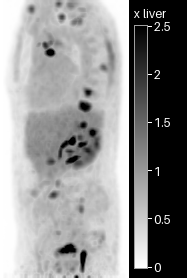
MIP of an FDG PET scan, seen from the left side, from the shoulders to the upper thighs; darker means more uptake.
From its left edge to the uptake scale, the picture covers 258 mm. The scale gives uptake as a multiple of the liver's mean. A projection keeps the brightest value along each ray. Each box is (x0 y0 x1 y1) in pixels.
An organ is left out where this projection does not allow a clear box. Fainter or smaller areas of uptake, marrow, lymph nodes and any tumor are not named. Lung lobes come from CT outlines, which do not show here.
From top to bottom:
- Liver: (21 103 105 183); projected value about 1.0 x the liver's mean
- Urinary bladder: (45 242 79 255); peak over 2.5 x liver, where the scale ends
- Kidney region: (55 117 102 173); peak over 2.5 x liver, where the scale ends
A focus of increased uptake lies at the level of the pelvis, at (79 249 86 270); peak over 2.5 x liver, where the scale ends. There is a focus of increased uptake at the level of the chest (peak over 2.5 x liver, where the scale ends), at (43 48 55 57). There is a focus of increased uptake at the level of the lower chest or upper abdomen (peak over 2.5 x liver, where the scale ends), at (79 99 90 110). There is a focus of increased uptake at the level of the chest (peak over 2.5 x liver, where the scale ends), at (83 87 90 95). There is a focus of increased uptake at the level of the abdomen (peak over 2.5 x liver, where the scale ends), at (79 122 86 128). Focal uptake at the level of the chest, at (42 40 53 49): peak uptake 2.1 times the liver's mean. At the edge of a vertebra, degenerative change or muscle can take up FDG; infection, inflammation or a tumor can look the same.